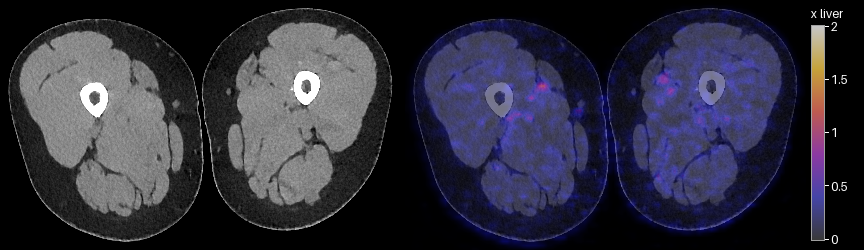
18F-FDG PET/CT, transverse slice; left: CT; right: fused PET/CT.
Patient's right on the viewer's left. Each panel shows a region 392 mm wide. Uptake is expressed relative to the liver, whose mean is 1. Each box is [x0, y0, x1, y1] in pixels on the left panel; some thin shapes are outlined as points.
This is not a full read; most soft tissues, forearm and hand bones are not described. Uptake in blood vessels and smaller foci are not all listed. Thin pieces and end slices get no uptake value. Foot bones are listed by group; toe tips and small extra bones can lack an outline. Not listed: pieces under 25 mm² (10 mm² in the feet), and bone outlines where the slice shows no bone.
The slice passes through the thighs.
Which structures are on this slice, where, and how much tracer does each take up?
[{"structure": "left femur", "location": "[293, 70, 320, 104]", "uptake": "mean uptake 0.2 times the liver's"}, {"structure": "right femur", "location": "[80, 81, 108, 116]", "uptake": "mean uptake 0.1 times the liver's"}]